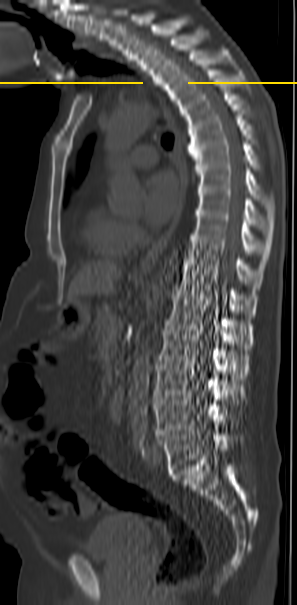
Sagittal CT along the spine; the yellow line, broken over the vertebra, marks the level of the next picture.
The slice is at T3.
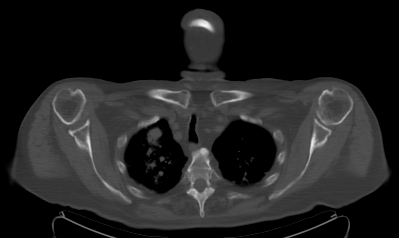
Axial CT, bone window.
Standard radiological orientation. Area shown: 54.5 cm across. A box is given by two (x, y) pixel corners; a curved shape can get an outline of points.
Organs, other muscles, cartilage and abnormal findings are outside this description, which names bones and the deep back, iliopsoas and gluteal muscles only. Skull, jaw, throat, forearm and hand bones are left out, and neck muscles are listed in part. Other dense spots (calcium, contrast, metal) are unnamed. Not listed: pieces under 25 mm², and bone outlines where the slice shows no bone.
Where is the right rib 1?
At (138, 117)-(158, 127).
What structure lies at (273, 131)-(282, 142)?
Left rib 2.
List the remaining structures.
Right humerus: (52, 88)-(86, 125)
Left clavicle: (212, 90)-(250, 105)
Left rib 1: (241, 115)-(261, 124)
Right clavicle: (148, 89)-(189, 107)
Left humerus: (316, 87)-(352, 127)
Left rib 4: (263, 174)-(277, 186) and (209, 170)-(220, 180)
Right rib 4: (129, 187)-(144, 198) and (182, 172)-(189, 183)
Right rib 3: (117, 161)-(125, 173)
Part of T2: (200, 149)-(206, 152)
Right scapula: outline (86, 119) (89, 120) (91, 151) (96, 170) (105, 181) (126, 195) (130, 201) (125, 200) (104, 184) (96, 173) (89, 154) (69, 133) (70, 129) (79, 126)
Left rib 5: (229, 193)-(246, 198)
Part of T4: outline (206, 172) (210, 186) (214, 190) (204, 201) (204, 214) (201, 216) (198, 201) (187, 191) (190, 188) (191, 173)
Left scapula: outline (315, 118) (330, 128) (330, 134) (324, 143) (312, 152) (308, 166) (301, 177) (280, 194) (271, 198) (270, 195) (276, 189) (294, 179) (304, 167) (309, 155)
Left rib 3: (277, 153)-(284, 164)
Left paraspinal muscles: (206, 194)-(229, 212)
T3: (188, 152)-(210, 172)
Right paraspinal muscles: (172, 196)-(197, 214)
Right rib 2: (118, 137)-(126, 148)